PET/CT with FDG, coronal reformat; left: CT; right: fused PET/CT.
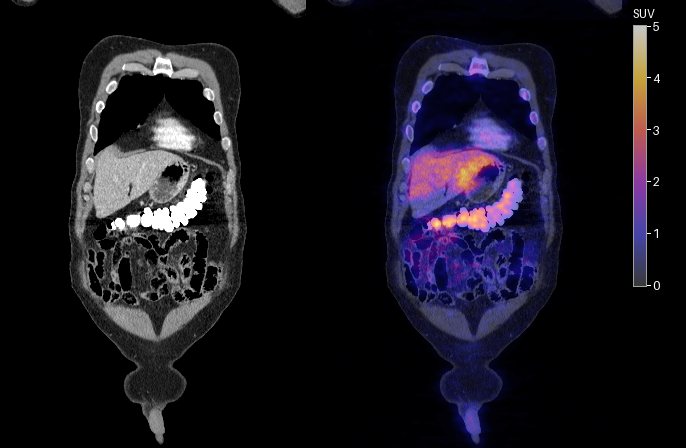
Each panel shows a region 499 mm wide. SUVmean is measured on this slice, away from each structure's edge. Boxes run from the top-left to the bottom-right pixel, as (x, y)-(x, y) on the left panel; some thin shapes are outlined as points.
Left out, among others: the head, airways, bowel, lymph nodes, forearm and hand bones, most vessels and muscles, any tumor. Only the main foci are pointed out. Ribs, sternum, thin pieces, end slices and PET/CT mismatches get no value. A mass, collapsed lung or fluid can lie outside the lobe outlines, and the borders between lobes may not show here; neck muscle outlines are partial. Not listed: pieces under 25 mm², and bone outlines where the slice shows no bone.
The plane lies in the front part of the trunk.
Outlined structures:
Liver: (94, 146)-(181, 217); SUVmean 2.3
Right middle lobe: (94, 104)-(154, 150); SUVmean 0.3, well below the liver
Left upper lobe: (164, 78)-(218, 139); SUVmean 0.3, well below the liver
Right upper lobe: (106, 74)-(162, 107); SUVmean 0.3, well below the liver
Stomach: (148, 159)-(189, 202); SUVmean 1.2; within 1 cm of its outline or inside it: peak SUV 4.0 in this picture
Right ventricle: (152, 113)-(196, 150); SUVmean 1.3, below the liver
Sternum: (154, 57)-(171, 75)
Right ribs: (106, 80)-(115, 92) and (96, 101)-(103, 111) and (90, 125)-(96, 140) and (87, 157)-(92, 159)
Left ribs: (204, 88)-(213, 95) and (214, 111)-(221, 122)
Further areas of uptake in the abdomen or pelvis: (119, 222)-(121, 224); peak SUV 4.3 in this picture.